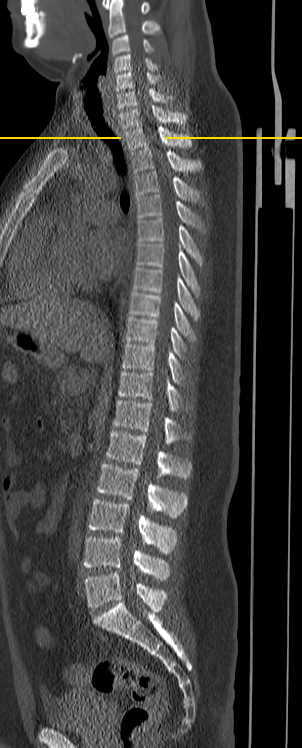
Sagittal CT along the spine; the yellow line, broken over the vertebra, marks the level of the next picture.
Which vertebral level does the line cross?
The slice is at T1.
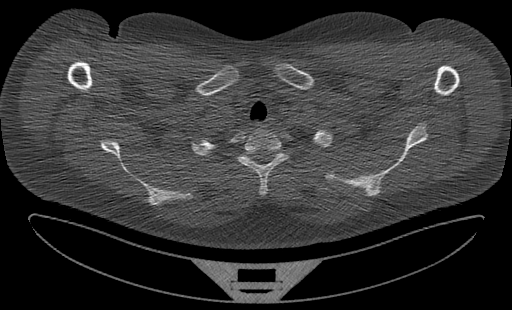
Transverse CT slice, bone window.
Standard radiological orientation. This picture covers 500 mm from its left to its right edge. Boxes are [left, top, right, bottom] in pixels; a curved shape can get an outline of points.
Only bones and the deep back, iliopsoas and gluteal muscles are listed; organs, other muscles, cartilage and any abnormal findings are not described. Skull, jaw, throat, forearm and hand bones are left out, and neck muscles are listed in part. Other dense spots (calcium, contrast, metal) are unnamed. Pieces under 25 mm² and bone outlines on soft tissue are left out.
Labeled structures:
T1: [244, 130, 280, 152] and outline 278,153 288,157 271,168 265,184 267,192 261,195 260,176 256,170 241,163 238,156 247,156 255,164 265,165 273,161
Left rib 1: [313, 130, 331, 146]
Right rib 1: [192, 141, 214, 155] and [231, 135, 241, 142]
Left clavicle: [275, 63, 314, 89]
Right clavicle: [195, 66, 238, 95]
Left humerus: [434, 64, 459, 96]
Right humerus: [67, 60, 92, 91]
Left scapula: outline 419,122 426,125 426,139 413,146 383,178 378,193 367,195 334,177 332,181 331,174 340,179 352,178 391,166 401,154 407,134
Right scapula: outline 103,139 118,143 122,162 137,178 162,189 190,195 152,204 147,200 144,187 123,169 112,153 104,151 100,144
Left paraspinal muscles: [271, 167, 299, 198]
Right paraspinal muscles: [226, 168, 257, 200]